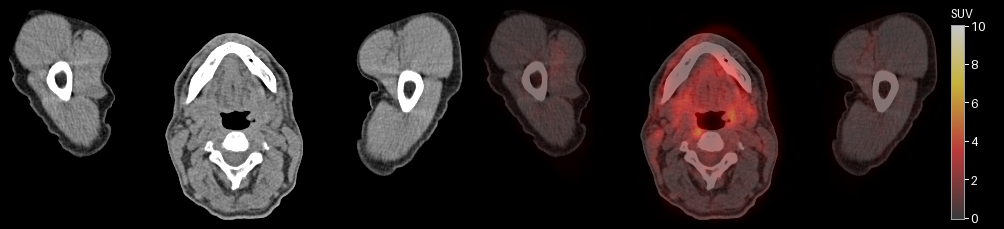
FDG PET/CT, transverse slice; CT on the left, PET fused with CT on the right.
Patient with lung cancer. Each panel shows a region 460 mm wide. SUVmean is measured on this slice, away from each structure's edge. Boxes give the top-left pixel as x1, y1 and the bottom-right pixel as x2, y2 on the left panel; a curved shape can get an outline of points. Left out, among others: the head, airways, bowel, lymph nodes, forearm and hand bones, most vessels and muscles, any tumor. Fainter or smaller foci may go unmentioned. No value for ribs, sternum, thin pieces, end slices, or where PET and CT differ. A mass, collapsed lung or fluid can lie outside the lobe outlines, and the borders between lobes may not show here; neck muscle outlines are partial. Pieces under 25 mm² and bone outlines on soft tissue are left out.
Level of the upper cervical spine.
| Structure | Location | Uptake |
|---|---|---|
| left humerus | x1=398 y1=69 x2=422 y2=112 | SUVmean about 0.6 |
| right humerus | x1=47 y1=61 x2=71 y2=100 | SUVmean about 0.6 |
| cervical vertebra | x1=223 y1=133 x2=247 y2=150 and outline 208,142 211,142 212,150 219,151 229,167 239,167 251,154 260,154 262,159 241,176 237,187 232,189 228,174 209,158 212,153 205,149 and x1=263 y1=142 x2=268 y2=149 | SUVmean about 1.4 |
A focus of increased uptake lies at the level of the upper neck, right of the midline, in front of the spine, at x1=198 y1=88 x2=230 y2=138; peak SUV 5.1 in this picture. Focal uptake at the level of the upper neck, left of the midline, in front of the spine, at x1=249 y1=85 x2=279 y2=127: peak SUV 4.9 in this picture. There is a focus of increased uptake at the level of the upper neck, over 4 cm in front of the spine (peak SUV 3.7 in this picture), at x1=227 y1=58 x2=262 y2=83.